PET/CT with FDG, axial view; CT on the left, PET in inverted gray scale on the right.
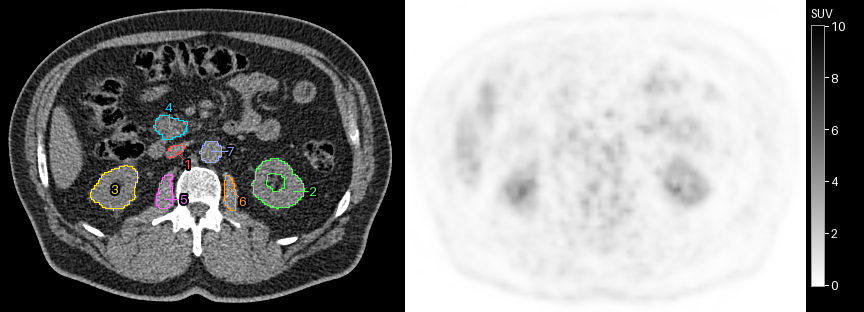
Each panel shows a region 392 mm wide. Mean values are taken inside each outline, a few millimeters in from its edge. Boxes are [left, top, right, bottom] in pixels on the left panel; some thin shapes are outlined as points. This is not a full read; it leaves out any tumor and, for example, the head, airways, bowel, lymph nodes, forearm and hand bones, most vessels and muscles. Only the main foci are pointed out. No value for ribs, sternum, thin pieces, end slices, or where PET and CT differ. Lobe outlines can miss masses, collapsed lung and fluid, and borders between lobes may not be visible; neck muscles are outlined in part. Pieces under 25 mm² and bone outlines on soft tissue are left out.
The slice passes through the abdomen.
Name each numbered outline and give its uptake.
1: inferior vena cava
2: left kidney, SUVmean 2.5
3: right kidney, SUVmean 2.6
4: pancreas, SUVmean 1.4
5: right psoas, SUVmean 0.7
6: left psoas, SUVmean 1.0
7: aorta, SUVmean 1.9
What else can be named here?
Liver: [48, 106, 81, 188]; SUVmean 1.8
Left deep back muscles: [204, 226, 275, 279]; SUVmean 0.7
Right deep back muscles: [110, 226, 189, 277]; SUVmean 0.7
Vertebrae (parts of two levels): [153, 168, 223, 230] and [184, 215, 194, 227] and [201, 218, 210, 227] and [230, 220, 240, 227] and [193, 228, 200, 254]; SUVmean 1.6
Right ribs: [38, 141, 46, 184] and [84, 225, 101, 234]
Left ribs: [352, 131, 357, 139] and [336, 191, 349, 214] and [279, 237, 297, 244]
On PET there is increased uptake at [268, 187, 274, 191], in or next to the left kidney (peak SUV 4.8 in this picture). On PET there is increased uptake at [113, 185, 121, 198], in or next to the right kidney (peak SUV 4.8 in this picture).